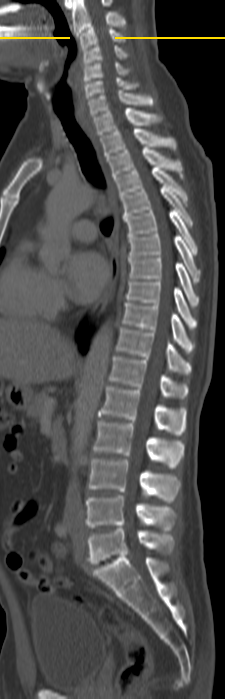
The yellow line on this side view shows where the following axial slice lies.
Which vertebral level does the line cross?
The slice is at C3.
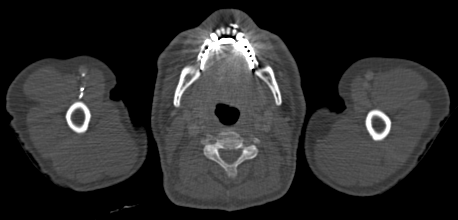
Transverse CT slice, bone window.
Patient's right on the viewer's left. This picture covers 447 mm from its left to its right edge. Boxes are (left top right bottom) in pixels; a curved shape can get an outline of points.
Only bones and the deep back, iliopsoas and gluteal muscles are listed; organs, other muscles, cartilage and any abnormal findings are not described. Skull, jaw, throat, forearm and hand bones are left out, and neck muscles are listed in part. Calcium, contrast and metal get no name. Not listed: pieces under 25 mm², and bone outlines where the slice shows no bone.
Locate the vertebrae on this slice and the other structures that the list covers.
The C3 vertebra is at (202 131 258 177) and (249 134 259 143). Left humerus: (365 108 390 141). The right humerus is at (66 99 90 134).